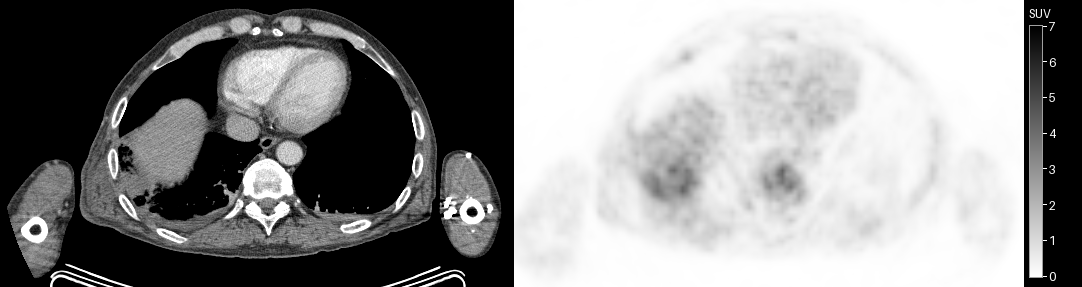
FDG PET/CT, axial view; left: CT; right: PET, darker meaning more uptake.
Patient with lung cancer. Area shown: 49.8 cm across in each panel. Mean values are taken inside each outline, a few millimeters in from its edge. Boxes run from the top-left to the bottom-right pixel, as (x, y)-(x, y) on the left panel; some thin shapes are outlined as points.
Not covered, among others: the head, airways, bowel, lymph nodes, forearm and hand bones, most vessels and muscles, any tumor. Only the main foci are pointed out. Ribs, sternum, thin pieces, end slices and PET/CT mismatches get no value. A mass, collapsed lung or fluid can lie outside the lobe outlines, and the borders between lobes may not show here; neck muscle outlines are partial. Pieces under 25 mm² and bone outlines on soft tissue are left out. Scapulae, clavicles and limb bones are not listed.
Lower chest and upper abdomen.
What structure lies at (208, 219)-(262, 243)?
Right deep back muscles, SUVmean about 0.6.
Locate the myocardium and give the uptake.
Outline (320, 50) (337, 53) (347, 62) (350, 70) (347, 91) (330, 117) (319, 125) (291, 128) (278, 118) (272, 99) (298, 62); SUVmean about 1.5.
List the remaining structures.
Inferior vena cava: (226, 115)-(259, 140); SUVmean about 0.9
Aorta: (277, 141)-(302, 165); SUVmean about 1.2
Left ribs: (369, 49)-(393, 74) and (412, 110)-(424, 138) and (412, 153)-(422, 177) and (395, 187)-(410, 209) and (350, 219)-(370, 232)
Left lower lobe: (294, 98)-(414, 215); SUVmean about 0.3
Right ventricle: (234, 46)-(319, 103); SUVmean about 1.1
Liver: (134, 99)-(205, 182); SUVmean about 1.9
Left ventricle: (291, 58)-(342, 112); SUVmean about 1.2
Right atrium: (221, 78)-(254, 111); SUVmean about 1.1
Left deep back muscles: (274, 221)-(331, 243); SUVmean about 0.5
Right lower lobe: (134, 133)-(260, 226) and (194, 98)-(214, 117) and (138, 109)-(156, 123); SUVmean about 0.8
Right ribs: (154, 60)-(163, 69) and (112, 98)-(126, 126) and (109, 149)-(117, 175) and (120, 195)-(137, 218) and (226, 200)-(242, 218) and (157, 229)-(185, 242)
Right middle lobe: outline (229, 38) (234, 39) (233, 43) (223, 50) (217, 61) (214, 102) (185, 95) (171, 98) (152, 109) (133, 128) (120, 134) (127, 104) (152, 73) (200, 44); SUVmean about 0.2
Left upper lobe: (343, 41)-(402, 111); SUVmean about 0.2
Vertebrae (parts of two levels): (243, 159)-(291, 197) and (246, 203)-(260, 211) and (274, 203)-(288, 211) and outline (288, 209) (287, 214) (276, 219) (268, 234) (263, 224) (246, 212) (246, 210) (250, 210) (270, 216)